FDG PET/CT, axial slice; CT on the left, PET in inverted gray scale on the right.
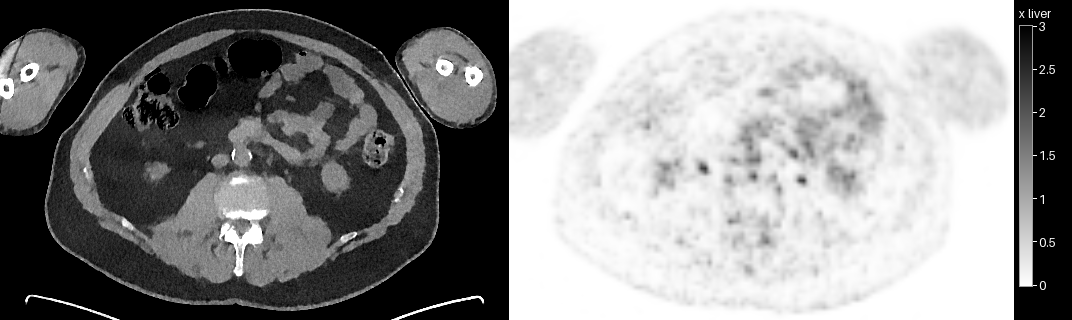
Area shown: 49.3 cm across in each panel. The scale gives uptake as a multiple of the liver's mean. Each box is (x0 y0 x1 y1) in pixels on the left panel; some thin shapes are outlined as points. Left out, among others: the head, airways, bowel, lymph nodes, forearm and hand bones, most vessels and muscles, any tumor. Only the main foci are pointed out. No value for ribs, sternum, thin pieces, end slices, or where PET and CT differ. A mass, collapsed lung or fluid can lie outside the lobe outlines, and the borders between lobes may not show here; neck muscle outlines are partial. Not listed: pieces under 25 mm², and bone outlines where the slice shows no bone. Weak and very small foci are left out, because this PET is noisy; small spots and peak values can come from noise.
Abdominal level.
Left kidney: (324 164 346 187). Right kidney: (155 165 163 175). The aorta is at (232 147 251 166), mean uptake 1.1 times the liver's. The inferior vena cava is at (212 153 228 167). The left deep back muscles are at (246 235 322 282), mean uptake 0.3 times the liver's. The right deep back muscles are at (155 234 233 279), mean uptake 0.3 times the liver's. The left psoas is at (271 178 302 225), mean uptake 0.2 times the liver's. Right psoas, (183 177 216 224), mean uptake 0.2 times the liver's. Vertebrae (parts of two levels), (222 174 258 187) and (218 223 229 239) and (252 225 263 242) and outline 229,230 234,231 238,239 249,231 254,231 257,237 257,244 249,242 244,245 240,275 235,273 235,247 231,242 224,241 224,234, mean uptake 0.6 times the liver's. Right rib: (121 218 133 228). Left rib: (340 232 356 241).